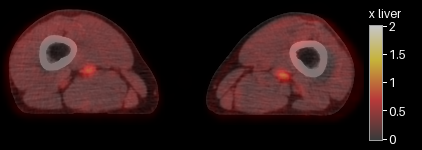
[18F]FDG PET/CT, axial slice; PET fused with CT.
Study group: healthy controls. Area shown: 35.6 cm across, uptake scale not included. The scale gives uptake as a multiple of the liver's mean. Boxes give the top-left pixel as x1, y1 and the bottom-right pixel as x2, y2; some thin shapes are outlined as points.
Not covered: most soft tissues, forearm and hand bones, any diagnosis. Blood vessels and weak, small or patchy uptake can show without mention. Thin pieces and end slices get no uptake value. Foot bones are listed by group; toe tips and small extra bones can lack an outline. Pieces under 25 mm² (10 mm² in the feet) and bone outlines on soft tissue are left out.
Thighs.
The left femur is at x1=290 y1=40 x2=326 y2=77, mean uptake 0.1 times the liver's. The right femur is at x1=39 y1=35 x2=76 y2=70, mean uptake 0.1 times the liver's.